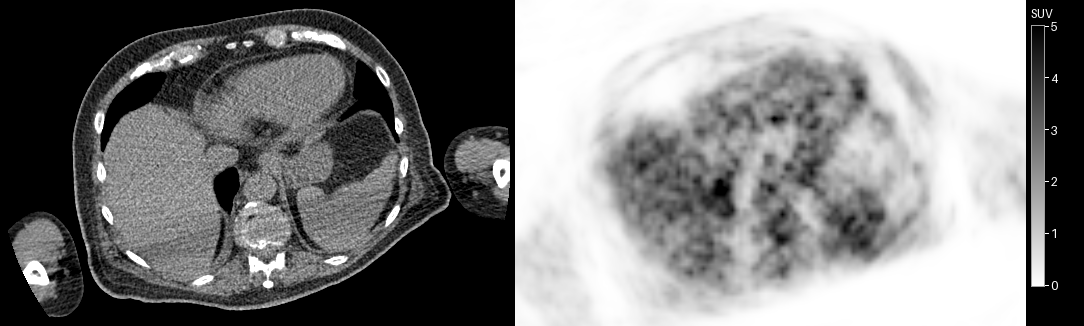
FDG PET/CT, axial slice; CT on the left, PET in inverted gray scale on the right.
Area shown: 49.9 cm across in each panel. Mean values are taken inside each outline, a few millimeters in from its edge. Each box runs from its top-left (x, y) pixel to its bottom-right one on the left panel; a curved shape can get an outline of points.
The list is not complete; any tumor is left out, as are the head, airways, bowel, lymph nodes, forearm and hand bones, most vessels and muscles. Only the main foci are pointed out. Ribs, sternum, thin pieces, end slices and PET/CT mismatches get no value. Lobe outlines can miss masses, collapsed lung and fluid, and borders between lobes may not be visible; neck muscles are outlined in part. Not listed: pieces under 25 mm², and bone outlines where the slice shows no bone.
Lower chest and upper abdomen.
[{"structure": "liver", "location": "(105, 104) to (219, 275)", "uptake": "SUVmean about 2.6 away from the focus"}, {"structure": "left lower lobe", "location": "outline (376, 93) (386, 93) (392, 104) (393, 130) (384, 114) (375, 107) (364, 106) (348, 112) (357, 99)"}, {"structure": "right lower lobe", "location": "(216, 168) to (238, 209) and (102, 122) to (115, 144)"}, {"structure": "right middle lobe", "location": "(105, 73) to (162, 124)", "uptake": "SUVmean about 0.1, well below the liver"}, {"structure": "left upper lobe", "location": "(354, 64) to (386, 97)"}, {"structure": "spleen", "location": "(296, 153) to (396, 252)", "uptake": "SUVmean about 2.7, similar to the liver"}, {"structure": "stomach", "location": "(280, 136) to (333, 186)", "uptake": "SUVmean about 2.5; within 1 cm of its outline or inside it: peak SUV 4.7 in this picture"}, {"structure": "myocardium", "location": "(279, 56) to (346, 127)", "uptake": "SUVmean about 2.7, similar to the liver"}, {"structure": "right atrium", "location": "(200, 99) to (239, 135)", "uptake": "SUVmean about 2.8, similar to the liver"}, {"structure": "left ventricle", "location": "(305, 64) to (338, 101)", "uptake": "SUVmean about 2.1, below the liver"}, {"structure": "right ventricle", "location": "(227, 56) to (309, 120)", "uptake": "SUVmean about 2.4, similar to the liver"}, {"structure": "aorta", "location": "(243, 173) to (276, 201)", "uptake": "SUVmean about 2.9, similar to the liver"}, {"structure": "inferior vena cava", "location": "(203, 144) to (238, 172)", "uptake": "SUVmean about 2.3, similar to the liver"}, {"structure": "left deep back muscles", "location": "(276, 256) to (324, 284)", "uptake": "SUVmean about 1.0"}, {"structure": "right deep back muscles", "location": "(213, 264) to (261, 290)", "uptake": "SUVmean about 1.3"}, {"structure": "left humerus", "location": "(493, 160) to (509, 187)", "uptake": "SUVmean about 1.0"}, {"structure": "right humerus", "location": "(23, 261) to (48, 285)", "uptake": "SUVmean about 0.8"}, {"structure": "vertebrae (parts of two levels)", "location": "(245, 202) to (256, 207) and (276, 251) to (284, 269) and (248, 256) to (256, 272) and (254, 262) to (279, 275) and (263, 281) to (272, 287)"}, {"structure": "right ribs", "location": "(96, 111) to (102, 132) and (97, 162) to (104, 178) and (102, 205) to (112, 223) and (126, 250) to (147, 266) and (193, 276) to (210, 284)"}, {"structure": "left ribs", "location": "(376, 67) to (389, 84) and (394, 118) to (401, 132) and (400, 158) to (407, 175) and (387, 205) to (399, 224) and (325, 256) to (347, 263)"}]
There is a focus of increased uptake in the liver (peak over SUV 5, where the scale ends), at (187, 178) to (218, 215). A focus of increased uptake lies in the lower chest or upper abdomen, near the midline, at (265, 211) to (270, 217); peak over SUV 5, where the scale ends. There is a focus of increased uptake in the lower chest or upper abdomen, near the midline (peak SUV 4.9 in this picture), at (261, 234) to (273, 243).